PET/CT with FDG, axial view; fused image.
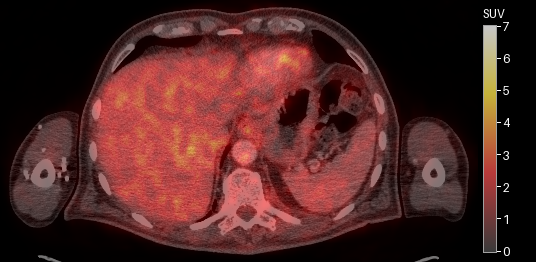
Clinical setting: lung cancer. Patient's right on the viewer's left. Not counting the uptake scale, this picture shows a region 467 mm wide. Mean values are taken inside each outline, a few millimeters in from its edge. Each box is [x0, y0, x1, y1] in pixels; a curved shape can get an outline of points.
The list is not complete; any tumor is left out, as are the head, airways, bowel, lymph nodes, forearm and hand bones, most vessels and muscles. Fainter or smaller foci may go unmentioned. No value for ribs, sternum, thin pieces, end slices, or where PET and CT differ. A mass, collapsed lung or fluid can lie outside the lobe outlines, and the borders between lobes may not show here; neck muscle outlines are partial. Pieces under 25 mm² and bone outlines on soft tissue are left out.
Lower chest and upper abdomen.
| Structure | Location | Uptake |
|---|---|---|
| liver | [97, 55, 240, 220] and [246, 106, 270, 114] | SUVmean about 2.4 |
| right middle lobe | outline 146,37 161,40 183,37 197,39 188,45 152,43 147,45 142,53 121,65 | - |
| left upper lobe | [314, 31, 354, 65] | - |
| spleen | [283, 120, 374, 211] | SUVmean about 1.8 |
| stomach | [260, 87, 317, 163] | SUVmean about 1.0 |
| myocardium | [274, 47, 313, 85] | peak SUV 4.2 in this picture |
| right ventricle | [238, 44, 290, 97] | SUVmean about 2.2 |
| aorta | [232, 140, 256, 163] | SUVmean about 2.3 |
| inferior vena cava | [207, 126, 226, 146] | SUVmean about 2.3 |
| portal and splenic vein | [311, 163, 317, 170] | - |
| left deep back muscles | [252, 223, 306, 243] | SUVmean about 1.1 |
| right deep back muscles | [197, 228, 243, 245] | SUVmean about 0.9 |
| left humerus | [422, 158, 444, 186] | SUVmean about 0.5 |
| right humerus | [31, 158, 54, 187] | SUVmean about 0.6 |
| sternum | [224, 29, 239, 33] | - |
| vertebra | [218, 169, 274, 234] | SUVmean about 1.9 |
| right ribs | [112, 44, 132, 70] and [92, 100, 100, 117] and [90, 141, 96, 159] and [98, 174, 109, 193] and [189, 208, 224, 229] and [132, 214, 151, 227] | - |
| left ribs | [346, 49, 367, 71] and [374, 94, 383, 113] and [380, 131, 385, 148] and [372, 164, 380, 185] and [337, 204, 353, 217] and [267, 205, 300, 223] | - |